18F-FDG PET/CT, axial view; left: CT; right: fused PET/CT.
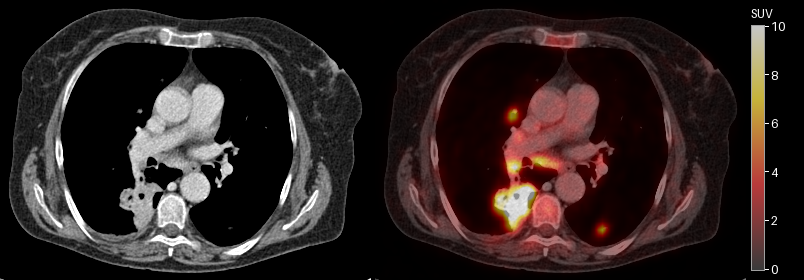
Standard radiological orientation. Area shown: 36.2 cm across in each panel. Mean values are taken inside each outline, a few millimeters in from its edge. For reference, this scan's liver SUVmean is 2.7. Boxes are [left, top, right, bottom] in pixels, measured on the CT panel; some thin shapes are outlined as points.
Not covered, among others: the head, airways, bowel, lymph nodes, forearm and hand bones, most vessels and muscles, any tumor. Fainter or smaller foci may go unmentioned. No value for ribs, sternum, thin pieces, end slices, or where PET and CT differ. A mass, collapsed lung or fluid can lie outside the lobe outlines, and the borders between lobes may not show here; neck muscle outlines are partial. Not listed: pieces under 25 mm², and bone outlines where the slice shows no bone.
The slice passes through the chest.
The lower lobe of the left lung is at [190, 166, 280, 245], mean SUV 0.5, well below the liver. The lower lobe of the right lung is at [68, 160, 132, 238] and [148, 168, 180, 185], mean SUV 0.6, well below the liver. Middle lobe of the right lung at [79, 136, 129, 165]. Upper lobe of the left lung, [193, 48, 290, 188], mean SUV 0.4, well below the liver. The upper lobe of the right lung is at [62, 61, 177, 179], mean SUV 0.5, well below the liver. Aorta [154, 89, 189, 121] and [181, 172, 209, 202]: mean SUV 1.7, below the liver. Pulmonary artery, outline 199,85 212,85 221,92 223,102 217,116 209,124 187,131 172,147 157,155 139,158 136,155 138,143 180,128 187,122 191,91 and [222, 163, 233, 175], mean SUV 1.8, below the liver. Left paraspinal muscles at [176, 246, 206, 259]. The right paraspinal muscles are at [133, 243, 166, 256], mean SUV 1.6. The left scapula is at [283, 191, 317, 228]. Right scapula at [34, 185, 61, 226]. Sternum: [166, 32, 201, 47]. Vertebrae (parts of two levels), [158, 196, 184, 228] and [147, 236, 200, 248] and [168, 248, 172, 255], mean SUV 3.4. Right ribs: [62, 65, 84, 110] and [56, 140, 63, 168] and [65, 191, 93, 239]. Left ribs: [290, 112, 295, 147] and [279, 176, 290, 205] and [223, 239, 257, 255].
Focal uptake in the chest, right of the midline, next to the lower lobe of the right lung and the spine, at [117, 182, 163, 232]: peak above the display maximum of SUV 10. A focus of increased uptake lies in the chest, right of the midline, next to the lower lobe of the right lung and the pulmonary artery, at [129, 157, 148, 174]; peak above the display maximum of SUV 10. Focal uptake in the right lung field, in or next to the upper lobe of the right lung, at [132, 108, 143, 123]: SUV up to 7.8 here. Focal uptake in the chest, near the midline, next to the lower lobe of the right lung and the pulmonary artery, at [155, 155, 184, 169]: SUV up to 7.8 here. There is a focus of increased uptake in the left lung field, in or next to the lower lobe of the left lung (SUV up to 7.7 here), at [222, 224, 231, 234].